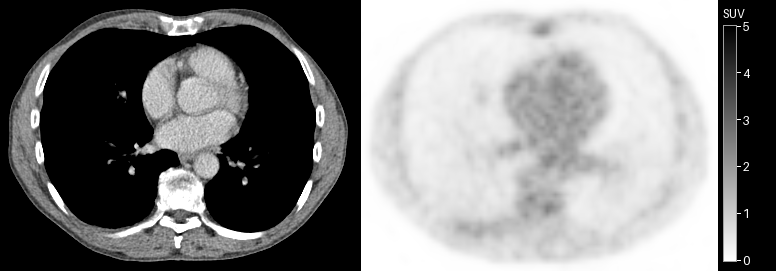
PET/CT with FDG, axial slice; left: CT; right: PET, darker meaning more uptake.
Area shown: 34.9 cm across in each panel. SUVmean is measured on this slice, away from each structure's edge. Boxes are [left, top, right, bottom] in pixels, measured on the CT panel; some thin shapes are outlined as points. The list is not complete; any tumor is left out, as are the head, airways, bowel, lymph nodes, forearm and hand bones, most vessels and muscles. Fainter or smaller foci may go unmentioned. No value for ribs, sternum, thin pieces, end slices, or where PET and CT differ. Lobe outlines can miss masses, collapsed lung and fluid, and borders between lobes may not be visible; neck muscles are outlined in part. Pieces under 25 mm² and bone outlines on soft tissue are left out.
The slice passes through the chest.
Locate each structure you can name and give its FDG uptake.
On this slice:
- Left lower lobe: [205, 114, 315, 232]; SUVmean about 0.6
- Right lower lobe: [40, 116, 178, 227]; SUVmean about 0.6
- Right middle lobe: [40, 29, 192, 130]; SUVmean about 0.4
- Left upper lobe: [194, 26, 313, 138]; SUVmean about 0.3
- Right upper lobe: [125, 31, 152, 36] and [185, 36, 193, 42]
- Myocardium: [210, 80, 249, 122]; SUVmean about 1.6
- Left atrium: [157, 111, 229, 152]; SUVmean about 1.8
- Right atrium: [139, 62, 175, 119]; SUVmean about 1.6
- Left ventricle: [205, 89, 218, 108]
- Right ventricle: [177, 46, 235, 82]; SUVmean about 1.6
- Aorta: [177, 83, 201, 112] and [194, 153, 218, 178]; SUVmean about 1.8
- Left deep back muscles: [183, 230, 229, 250]; SUVmean about 0.9
- Right deep back muscles: [131, 228, 173, 250]; SUVmean about 0.9
- Sternum: [167, 20, 196, 34]
- Vertebrae (parts of two levels): [161, 183, 202, 212] and [160, 220, 199, 232] and [176, 236, 181, 247]
- Right ribs: [36, 66, 47, 95] and [31, 111, 38, 127] and [36, 143, 44, 162] and [49, 185, 67, 213] and [123, 202, 164, 234]
- Left ribs: [296, 51, 313, 84] and [316, 106, 322, 127] and [313, 143, 319, 161] and [297, 182, 310, 210] and outline 201,205 203,215 215,225 234,232 258,235 250,238 234,238 218,233 206,224 198,213